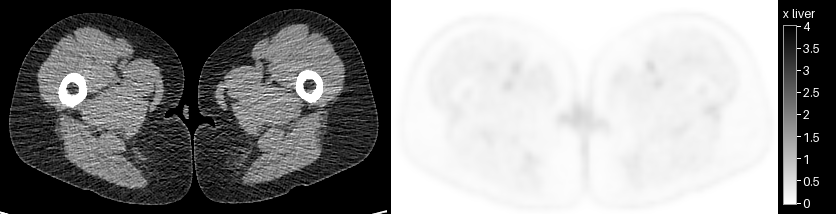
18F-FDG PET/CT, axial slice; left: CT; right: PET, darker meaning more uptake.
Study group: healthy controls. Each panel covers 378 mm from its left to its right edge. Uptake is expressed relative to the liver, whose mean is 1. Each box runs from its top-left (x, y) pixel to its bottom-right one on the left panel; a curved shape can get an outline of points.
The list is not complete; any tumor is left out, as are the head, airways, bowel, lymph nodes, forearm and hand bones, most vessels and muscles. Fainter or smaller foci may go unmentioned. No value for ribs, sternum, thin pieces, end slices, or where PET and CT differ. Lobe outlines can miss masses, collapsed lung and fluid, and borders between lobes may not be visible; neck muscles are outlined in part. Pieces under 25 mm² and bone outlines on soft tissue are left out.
Level of the upper thighs, below the pelvic bones.
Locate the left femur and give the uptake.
At (296, 69) to (322, 102); mean uptake 0.2 times the liver's.
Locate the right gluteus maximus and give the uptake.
At (58, 121) to (141, 185); mean uptake 0.2 times the liver's.
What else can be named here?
Left gluteus maximus: (251, 115) to (322, 180); mean uptake 0.2 times the liver's
Right femur: (58, 72) to (86, 106); mean uptake 0.2 times the liver's